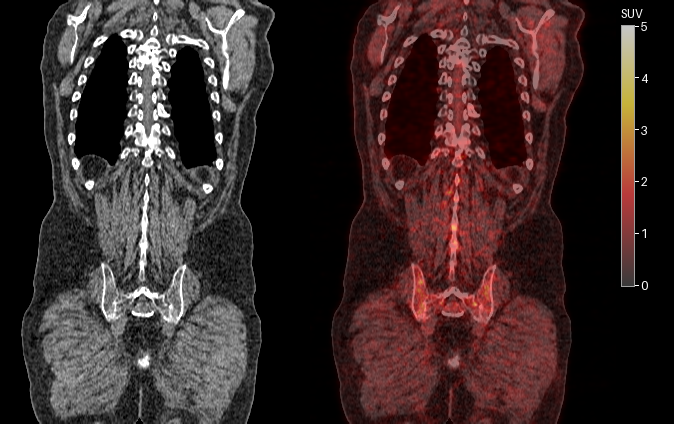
[18F]FDG PET/CT, coronal view; CT on the left, PET fused with CT on the right.
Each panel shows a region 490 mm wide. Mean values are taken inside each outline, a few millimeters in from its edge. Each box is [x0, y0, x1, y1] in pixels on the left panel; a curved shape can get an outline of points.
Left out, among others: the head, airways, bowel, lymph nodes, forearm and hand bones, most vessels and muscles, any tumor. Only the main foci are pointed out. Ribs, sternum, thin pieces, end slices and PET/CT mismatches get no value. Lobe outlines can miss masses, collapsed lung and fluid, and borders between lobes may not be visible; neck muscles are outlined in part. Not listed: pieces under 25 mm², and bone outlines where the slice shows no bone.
The plane lies in the back part of the trunk.
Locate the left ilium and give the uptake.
At [167, 265, 184, 322]; SUVmean 1.6.
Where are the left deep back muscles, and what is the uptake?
At [147, 158, 190, 290] and [158, 2, 177, 40]; SUVmean 0.8.
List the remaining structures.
Right gluteus medius: [87, 268, 101, 294]; SUVmean 0.9
Right deep back muscles: [98, 159, 141, 290] and [131, 2, 151, 35]; SUVmean 0.8
Right upper lobe: [107, 38, 115, 42]
Right scapula: outline 86,6 88,8 86,9 85,18 75,28 77,38 71,59 71,49 75,42 75,30 70,23 69,25 67,23 68,15 78,17; SUVmean 0.5
Right ribs: [119, 30, 133, 38] and [93, 36, 107, 46] and [128, 45, 135, 53] and [84, 56, 92, 67] and [129, 58, 135, 67] and [128, 71, 136, 83] and [78, 75, 85, 83] and [130, 90, 135, 98] and [73, 92, 80, 100] and [129, 105, 136, 115] and [70, 109, 76, 119] and [125, 126, 132, 136] and [68, 133, 74, 143] and [120, 148, 128, 157] and [72, 158, 78, 168] and [86, 180, 92, 188]
Vertebrae (parts of 17 levels): [154, 0, 158, 5] and [153, 13, 156, 22] and [150, 26, 157, 37] and [134, 30, 141, 40] and [166, 34, 174, 44] and [144, 39, 158, 48] and [134, 47, 167, 63] and [137, 60, 161, 74] and [152, 73, 157, 85] and [137, 77, 141, 85] and [152, 92, 156, 102] and [138, 94, 141, 102] and [137, 111, 141, 119] and [153, 111, 157, 119] and [130, 124, 160, 147] and [131, 148, 138, 155] and [156, 148, 163, 155] and [142, 152, 151, 166] and [145, 174, 148, 185] and [144, 189, 147, 205] and [140, 206, 147, 226] and [139, 227, 147, 247] and [140, 246, 146, 264] and [139, 265, 144, 279]; SUVmean 1.0
Left ribs: [174, 36, 207, 50] and [169, 49, 175, 55] and [204, 58, 212, 67] and [162, 62, 169, 70] and [208, 75, 215, 85] and [159, 77, 165, 83] and [158, 90, 164, 98] and [210, 92, 217, 102] and [158, 103, 168, 117] and [212, 111, 219, 121] and [161, 126, 169, 134] and [215, 133, 221, 142] and [167, 148, 174, 157] and [216, 158, 221, 168] and [203, 184, 210, 192]
Left gluteus medius: [184, 268, 203, 299]; SUVmean 0.8
Right lower lobe: [75, 41, 127, 162]; SUVmean 0.4
Left lower lobe: [168, 49, 214, 166]; SUVmean 0.5
Sacrum and coccyx: outline 139,287 146,287 149,293 157,293 158,296 163,295 162,299 166,304 171,322 167,322 162,318 161,311 144,294 136,295 132,303 117,318 112,318 115,308 116,310 119,305 120,295 122,293 127,296 and [131, 304, 152, 316] and [138, 351, 149, 367]; SUVmean 1.4
Right gluteus maximus: [45, 287, 127, 414]; SUVmean 0.7
Left scapula: outline 237,9 242,9 243,14 236,22 230,24 225,36 228,65 227,83 226,87 224,87 222,81 227,60 222,52 222,36 209,29 206,19 215,30 223,30; SUVmean 1.1
Left gluteus maximus: [154, 296, 244, 415]; SUVmean 0.8
Right ilium: [101, 263, 117, 318]; SUVmean 1.8